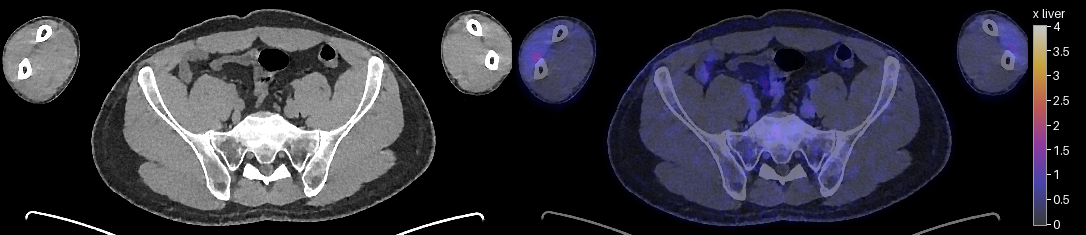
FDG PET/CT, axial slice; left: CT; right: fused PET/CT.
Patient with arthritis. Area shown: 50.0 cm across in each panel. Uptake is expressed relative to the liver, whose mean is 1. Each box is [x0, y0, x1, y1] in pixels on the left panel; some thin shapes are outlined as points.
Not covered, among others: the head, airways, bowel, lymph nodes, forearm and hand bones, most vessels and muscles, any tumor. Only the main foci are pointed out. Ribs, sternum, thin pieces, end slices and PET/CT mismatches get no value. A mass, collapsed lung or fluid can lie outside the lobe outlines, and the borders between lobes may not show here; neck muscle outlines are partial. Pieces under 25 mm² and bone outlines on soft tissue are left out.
The slice passes through the pelvis.
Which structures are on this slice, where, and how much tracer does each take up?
| Structure | Location | Uptake |
|---|---|---|
| left iliac artery | [292, 80, 297, 87] | - |
| right iliac artery | [228, 83, 234, 91] | - |
| left iliac vein | [284, 100, 299, 116] | - |
| right iliac vein | [232, 92, 239, 108] | - |
| left deep back muscles | [272, 179, 300, 202] | mean uptake 0.2 times the liver's |
| right deep back muscles | [232, 179, 262, 204] | mean uptake 0.2 times the liver's |
| left gluteus maximus | [326, 154, 390, 198] | mean uptake 0.2 times the liver's |
| right gluteus maximus | [138, 163, 207, 205] | mean uptake 0.2 times the liver's |
| left gluteus medius | [334, 82, 399, 168] | mean uptake 0.2 times the liver's |
| right gluteus medius | [124, 95, 200, 176] | mean uptake 0.3 times the liver's |
| right gluteus minimus | [144, 103, 154, 114] | - |
| left iliopsoas | [294, 69, 365, 127] | mean uptake 0.2 times the liver's |
| right iliopsoas | [158, 77, 231, 130] | mean uptake 0.2 times the liver's |
| left ilium | outline 371,54 380,56 383,61 377,98 338,142 323,187 315,195 307,196 302,176 318,150 321,131 337,130 358,109 367,84 | mean uptake 0.4 times the liver's |
| right ilium | outline 144,65 151,67 158,93 178,123 195,134 209,131 209,144 229,176 229,198 226,201 210,192 201,163 189,143 150,106 138,81 138,73 | mean uptake 0.3 times the liver's |
| sacrum | [210, 116, 320, 173] and [244, 165, 289, 184] | mean uptake 0.6 times the liver's |